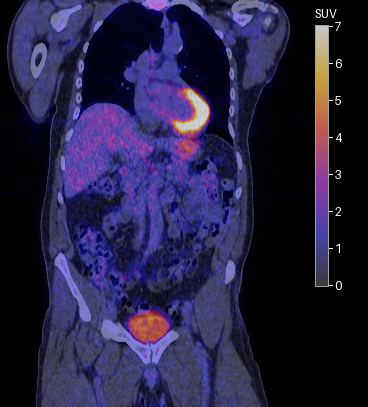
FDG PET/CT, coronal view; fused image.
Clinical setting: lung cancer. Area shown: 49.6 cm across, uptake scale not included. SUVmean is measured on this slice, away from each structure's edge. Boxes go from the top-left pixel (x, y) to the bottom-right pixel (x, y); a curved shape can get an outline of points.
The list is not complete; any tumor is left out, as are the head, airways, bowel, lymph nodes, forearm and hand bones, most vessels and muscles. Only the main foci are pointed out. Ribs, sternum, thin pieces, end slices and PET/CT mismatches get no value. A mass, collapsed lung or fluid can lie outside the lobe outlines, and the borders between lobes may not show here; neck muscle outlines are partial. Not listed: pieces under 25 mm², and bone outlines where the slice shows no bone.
The plane lies in the middle of the trunk.
Urinary bladder (128, 315) to (167, 342): peak SUV 5.2 in this picture. The gallbladder is at (108, 165) to (114, 172). Liver, (63, 103) to (153, 196), SUVmean about 2.0. Left lower lobe at (223, 137) to (231, 143). Right lower lobe: (96, 98) to (132, 112) and (81, 107) to (85, 112). The right middle lobe is at (82, 73) to (132, 106), SUVmean about 0.4, well below the liver. The left upper lobe is at (166, 6) to (229, 136), SUVmean about 0.4, well below the liver. The right upper lobe is at (84, 4) to (161, 76), SUVmean about 0.3, well below the liver. Pancreas, (121, 169) to (140, 194) and (168, 159) to (187, 173), SUVmean about 1.6, below the liver. Stomach, (162, 141) to (202, 160), SUVmean about 2.9, above the liver. The myocardium is at outline (184, 92) (191, 92) (203, 99) (210, 111) (205, 127) (194, 134) (187, 134) (186, 136) (173, 132) (168, 123) (168, 116) (170, 121) (178, 128) (191, 128) (199, 121) (202, 113) (200, 105) (192, 98) (181, 97), over SUV 7, where the scale ends. Left atrium: (167, 96) to (179, 112). The right atrium is at (133, 88) to (163, 121), SUVmean about 1.4, below the liver. Left ventricle, (169, 98) to (201, 127), SUVmean about 3.5, above the liver. The aorta is at (146, 173) to (161, 250) and (162, 38) to (182, 53), SUVmean about 1.4, below the liver. Left external iliac artery: (184, 300) to (191, 308). Right common iliac artery at (143, 251) to (148, 262). The right external iliac artery is at (108, 300) to (113, 307). The left external iliac or femoral vein is at (181, 306) to (189, 323), SUVmean about 1.1, below the liver. Right iliac vein (109, 306) to (116, 318): SUVmean about 1.1, below the liver. The inferior vena cava is at (131, 193) to (144, 250) and (140, 116) to (158, 140), SUVmean about 0.8, below the liver. Portal and splenic vein: (118, 154) to (138, 164) and (167, 163) to (172, 170). Pulmonary artery (146, 60) to (175, 78): SUVmean about 1.3, below the liver. Right gluteus medius: (53, 279) to (61, 320). Right gluteus minimus, (59, 272) to (74, 320), SUVmean about 0.9. The left iliopsoas is at (192, 268) to (225, 348), SUVmean about 0.7. Right iliopsoas (71, 268) to (108, 322) and (76, 343) to (95, 365): SUVmean about 0.7. Left pubic bone, (151, 330) to (177, 363), SUVmean about 1.4. Left ilium (225, 259) to (234, 282): SUVmean about 1.1. Right acetabulum and pubic bone, outline (104, 319) (120, 324) (130, 334) (131, 338) (143, 345) (147, 345) (149, 361) (143, 363) (140, 356) (132, 350) (125, 340) (104, 337) (100, 329), SUVmean about 1.3. Right ilium outline (60, 251) (64, 255) (69, 275) (88, 309) (89, 320) (82, 318) (77, 298) (71, 292) (70, 285) (63, 272) (54, 263) (54, 259): SUVmean about 1.3. Left clavicle (231, 0) to (262, 12): SUVmean about 0.6. Left humerus: (264, 17) to (269, 25). Right humerus (31, 43) to (45, 78): SUVmean about 0.7. Left scapula, (232, 9) to (250, 25) and (261, 4) to (276, 12), SUVmean about 1.3. Right scapula, (51, 2) to (80, 31), SUVmean about 1.2. Vertebra at (145, 0) to (167, 10). The right ribs are at (94, 21) to (101, 31) and (84, 43) to (87, 52) and (79, 60) to (83, 72) and (76, 79) to (81, 87) and (76, 94) to (81, 102) and (73, 107) to (79, 119) and (65, 129) to (72, 140) and (61, 156) to (62, 168) and (58, 191) to (62, 202). Left ribs at outline (173, 0) (188, 0) (200, 9) (201, 14) (195, 10) (192, 10) (183, 3) (174, 3) (173, 5) (169, 5) (169, 2) (172, 2) and (215, 30) to (222, 38) and (226, 49) to (230, 57) and (229, 68) to (233, 78) and (230, 88) to (234, 98) and (229, 105) to (233, 115) and (228, 124) to (233, 136) and (237, 152) to (240, 166) and (236, 186) to (240, 196).